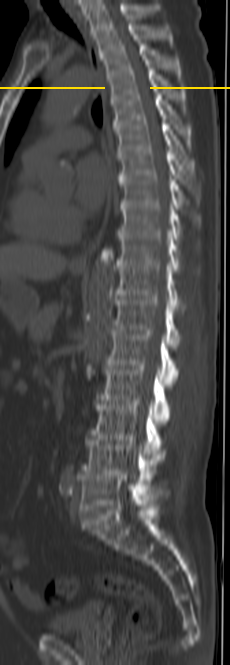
The yellow line on this side view shows where the following axial slice lies.
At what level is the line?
The slice is at T4.
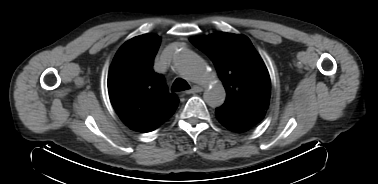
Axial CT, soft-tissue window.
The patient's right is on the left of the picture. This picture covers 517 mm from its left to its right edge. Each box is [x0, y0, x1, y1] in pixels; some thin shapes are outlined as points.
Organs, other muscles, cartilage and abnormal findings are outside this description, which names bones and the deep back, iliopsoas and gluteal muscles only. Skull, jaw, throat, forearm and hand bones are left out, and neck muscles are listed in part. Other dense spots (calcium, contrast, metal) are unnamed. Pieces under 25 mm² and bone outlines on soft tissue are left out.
[{"structure": "T4", "location": "[182, 97, 208, 119] and outline 180,123 189,125 192,128 205,124 207,127 196,135 195,142 191,136 180,127"}, {"structure": "part of T5", "location": "[180, 121, 188, 124] and [197, 123, 204, 125]"}, {"structure": "left rib 2", "location": "[227, 26, 238, 33]"}, {"structure": "left rib 3", "location": "outline 260,51 263,52 269,59 273,71 274,84 272,83 269,71"}, {"structure": "left rib 4", "location": "[250, 118, 269, 138]"}, {"structure": "left rib 5", "location": "[207, 118, 218, 130]"}, {"structure": "right rib 2", "location": "[126, 27, 142, 39]"}, {"structure": "right rib 3", "location": "outline 106,68 106,90 113,115 107,108 102,92 101,80"}, {"structure": "right rib 4", "location": "[139, 130, 157, 141]"}, {"structure": "sternum", "location": "[168, 23, 200, 35]"}, {"structure": "left humerus", "location": "[317, 53, 336, 74]"}, {"structure": "right humerus", "location": "[40, 67, 60, 89]"}, {"structure": "left scapula", "location": "outline 291,118 295,120 296,124 290,132 263,149 261,145 272,142 281,133"}, {"structure": "right scapula", "location": "outline 88,116 114,143 121,147 131,148 128,159 120,148 117,148 87,126 86,119"}, {"structure": "left paraspinal muscles", "location": "[198, 132, 223, 151]"}, {"structure": "right paraspinal muscles", "location": "[161, 132, 190, 152]"}]